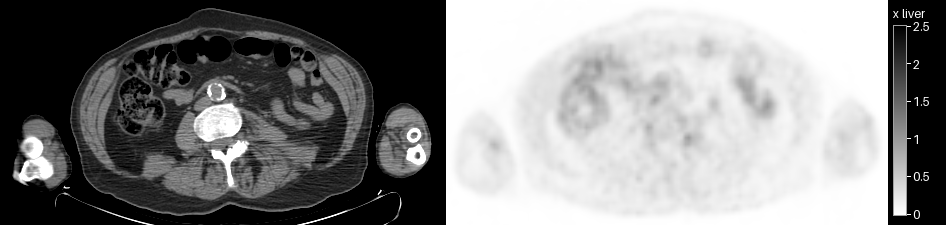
[18F]FDG PET/CT, transverse slice; CT on the left, PET in inverted gray scale on the right.
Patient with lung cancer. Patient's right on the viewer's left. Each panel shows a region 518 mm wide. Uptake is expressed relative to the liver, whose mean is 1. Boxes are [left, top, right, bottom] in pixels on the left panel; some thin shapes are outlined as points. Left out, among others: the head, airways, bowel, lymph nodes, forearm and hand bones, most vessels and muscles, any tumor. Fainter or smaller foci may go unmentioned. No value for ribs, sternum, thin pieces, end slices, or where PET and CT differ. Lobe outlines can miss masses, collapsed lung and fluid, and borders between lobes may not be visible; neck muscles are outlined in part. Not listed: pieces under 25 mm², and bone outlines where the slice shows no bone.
Abdominal level.
Anatomy and uptake:
Aorta: [209, 84, 224, 97]
Inferior vena cava: [194, 97, 211, 109]
Left deep back muscles: [235, 150, 293, 196]; mean uptake 0.2 times the liver's
Right deep back muscles: [167, 164, 225, 197]; mean uptake 0.3 times the liver's
Left psoas: [247, 114, 281, 141]; mean uptake 0.2 times the liver's
Right psoas: [177, 115, 196, 152]; mean uptake 0.3 times the liver's
Right humerus: [50, 167, 53, 175]
Vertebrae (parts of two levels): [196, 105, 241, 141] and outline 244,143 243,151 229,163 232,179 229,184 225,163 221,159 215,158 212,151 221,152 225,156 229,149 235,145 242,148 and [236, 143, 243, 147]; mean uptake 0.4 times the liver's